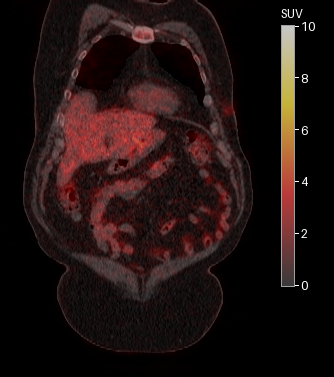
PET/CT with FDG, coronal slice; PET fused with CT.
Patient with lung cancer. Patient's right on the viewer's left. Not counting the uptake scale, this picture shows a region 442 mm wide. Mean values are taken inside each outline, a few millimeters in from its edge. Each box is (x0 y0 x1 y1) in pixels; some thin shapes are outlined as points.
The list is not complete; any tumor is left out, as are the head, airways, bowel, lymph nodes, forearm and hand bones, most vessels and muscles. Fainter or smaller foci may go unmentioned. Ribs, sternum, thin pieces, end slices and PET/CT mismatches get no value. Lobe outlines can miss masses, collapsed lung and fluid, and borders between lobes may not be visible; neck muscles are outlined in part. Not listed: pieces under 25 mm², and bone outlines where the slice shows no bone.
The plane lies in the front part of the trunk.
[{"structure": "liver", "location": "(56 92 156 187)", "uptake": "SUVmean 2.4"}, {"structure": "right middle lobe", "location": "(77 66 121 89)", "uptake": "SUVmean 0.5"}, {"structure": "left upper lobe", "location": "(151 43 203 104)", "uptake": "SUVmean 0.2"}, {"structure": "right upper lobe", "location": "(82 36 138 70)", "uptake": "SUVmean 0.4"}, {"structure": "stomach", "location": "outline 151,129 160,129 165,133 163,142 151,149 126,170 108,173 107,167 111,159 125,158 129,154 134,154 136,144", "uptake": "SUVmean 1.7; in or next to it: peak SUV 4.2 in this picture"}, {"structure": "right ventricle", "location": "(129 81 176 113)", "uptake": "SUVmean 1.3"}, {"structure": "sternum", "location": "(132 26 153 42)"}, {"structure": "right ribs", "location": "(96 36 99 40) and (79 51 85 59) and (71 69 76 78) and (65 90 69 98) and (57 114 62 121)"}, {"structure": "left ribs", "location": "(193 54 199 65) and (200 73 205 82) and (208 96 210 102)"}]